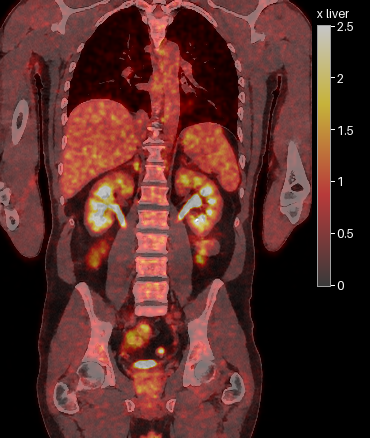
FDG PET/CT, coronal view; PET fused with CT.
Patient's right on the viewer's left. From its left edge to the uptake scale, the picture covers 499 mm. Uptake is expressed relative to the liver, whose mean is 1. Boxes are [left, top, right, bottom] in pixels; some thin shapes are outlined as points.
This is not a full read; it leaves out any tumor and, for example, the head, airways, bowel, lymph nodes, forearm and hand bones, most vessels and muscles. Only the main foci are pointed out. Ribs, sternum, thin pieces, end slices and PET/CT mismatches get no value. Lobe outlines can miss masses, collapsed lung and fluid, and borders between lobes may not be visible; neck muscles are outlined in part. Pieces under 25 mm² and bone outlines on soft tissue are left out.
The plane lies in the middle of the trunk.
Right adrenal gland: [127, 154, 137, 170]. Left kidney, [175, 168, 223, 234], mean uptake 1.4 times the liver's. The right kidney is at [83, 174, 132, 236], mean uptake 1.6 times the liver's. Liver [62, 98, 139, 197]: here 1.0 times the whole liver's mean. Left lower lobe [177, 79, 237, 135]: mean uptake 0.3 times the liver's. Right lower lobe, [67, 55, 151, 113], mean uptake 0.3 times the liver's. Right middle lobe at [73, 69, 120, 75]. Left upper lobe, [166, 8, 237, 87], mean uptake 0.2 times the liver's. Right upper lobe [75, 6, 148, 69]: mean uptake 0.2 times the liver's. Pancreas: [203, 166, 209, 172]. The spleen is at [197, 124, 238, 189] and [187, 149, 197, 159], mean uptake 1.1 times the liver's. Stomach, [182, 125, 200, 148], mean uptake 1.2 times the liver's. Aorta, [163, 41, 179, 144] and [165, 149, 169, 154], mean uptake 0.8 times the liver's. Inferior vena cava, [135, 109, 148, 137], mean uptake 0.9 times the liver's. Pulmonary artery at [183, 63, 187, 67]. The right deep back muscles are at [145, 0, 150, 2]. Left gluteus maximus [222, 408, 242, 437] and [237, 332, 246, 363]: mean uptake 0.3 times the liver's. Right gluteus maximus [59, 417, 78, 437] and [49, 364, 52, 373]: mean uptake 0.2 times the liver's. The left gluteus medius is at [213, 288, 245, 369], mean uptake 0.3 times the liver's. Right gluteus medius, [51, 290, 82, 382], mean uptake 0.4 times the liver's. The left gluteus minimus is at outline 210,324 213,336 226,365 225,371 219,368 214,358 208,334, mean uptake 0.4 times the liver's. Right gluteus minimus, outline 86,320 90,329 87,346 81,359 76,364 72,376 62,381 74,361 77,345, mean uptake 0.5 times the liver's. Left psoas, [169, 208, 189, 301], mean uptake 0.3 times the liver's. The left iliopsoas is at [188, 290, 206, 316], mean uptake 0.3 times the liver's. Right psoas [106, 206, 135, 302]: mean uptake 0.3 times the liver's. The right iliopsoas is at [93, 292, 112, 318], mean uptake 0.3 times the liver's. Left ilium and acetabulum outline 215,279 220,279 223,284 218,290 207,318 207,341 213,358 211,362 196,367 195,373 200,379 199,383 183,384 183,370 190,347 189,324 198,318 207,306 210,288: mean uptake 0.5 times the liver's. Left inferior pubic (ischiopubic) ramus, [165, 397, 174, 411], mean uptake 0.6 times the liver's. The right ilium and acetabulum are at outline 80,282 85,284 87,288 92,312 101,322 109,325 106,352 111,363 114,378 113,384 103,384 107,373 94,364 84,362 81,359 90,338 91,325 79,292 74,287, mean uptake 0.7 times the liver's. The right inferior pubic (ischiopubic) ramus is at [126, 398, 134, 411]. Sacrum, [135, 305, 165, 314], mean uptake 0.8 times the liver's. Left femur, [222, 373, 244, 403] and [194, 359, 214, 381], mean uptake 0.2 times the liver's. The right femur is at [53, 362, 104, 413], mean uptake 0.2 times the liver's. The left humerus is at [280, 138, 310, 204], mean uptake 0.2 times the liver's. Right humerus [11, 96, 27, 142] and [0, 183, 1, 187]: mean uptake 0.2 times the liver's. Left scapula outline 259,0 275,0 263,6 254,23 258,32 263,33 263,39 252,40 249,21 220,6 233,10 238,14 248,14 257,7 and [210, 1, 218, 5]: mean uptake 0.3 times the liver's. The right scapula is at outline 56,0 62,0 72,8 87,6 101,0 106,0 106,2 98,2 95,5 69,13 64,21 64,32 62,33 58,32 57,29 51,28 52,21 57,21 61,17 60,6, mean uptake 0.3 times the liver's. Vertebrae (parts of 12 levels) [152, 0, 165, 3] and [135, 0, 154, 10] and [161, 0, 181, 10] and [147, 14, 167, 35] and [163, 16, 167, 17] and [152, 36, 162, 44] and [145, 126, 160, 140] and [146, 145, 160, 159] and [143, 164, 165, 180] and [138, 185, 167, 204] and [135, 209, 168, 227] and [135, 232, 167, 252] and [135, 257, 167, 276] and [133, 280, 167, 302]: mean uptake 0.9 times the liver's. The right ribs are at outline 128,0 131,0 132,4 128,7 122,7 115,10 102,22 96,25 97,21 108,11 112,11 118,8 and [142, 15, 146, 23] and [77, 44, 83, 52] and [69, 63, 75, 70] and [65, 81, 69, 89] and [62, 99, 67, 108] and [62, 114, 67, 124] and [62, 136, 65, 147] and [58, 163, 62, 173] and [60, 196, 62, 203] and [69, 219, 73, 224]. The left ribs are at outline 182,3 193,4 201,8 213,19 215,25 203,14 191,8 185,7 and [168, 16, 171, 23] and [228, 44, 234, 52] and [235, 60, 240, 70] and [238, 78, 243, 85] and [238, 91, 243, 102] and [237, 108, 242, 119] and [237, 128, 241, 140] and [239, 155, 243, 168] and [240, 189, 243, 197] and [235, 218, 238, 226].
On PET there is increased uptake at [179, 194, 200, 218], [193, 214, 205, 227] and [200, 185, 211, 195], in or next to the left kidney (brightest of these: peak over 2.5 x liver, where the scale ends). On PET there is increased uptake at [89, 200, 124, 228], [96, 185, 110, 202] and [118, 180, 120, 182], in or next to the right kidney (highest among them: peak over 2.5 x liver, where the scale ends).
Further areas of uptake in the abdomen or pelvis: [134, 360, 155, 367] and [158, 349, 162, 352]; highest among them: peak over 2.5 x liver, where the scale ends.